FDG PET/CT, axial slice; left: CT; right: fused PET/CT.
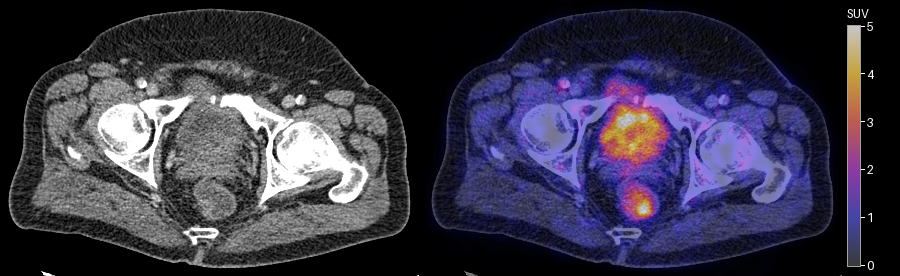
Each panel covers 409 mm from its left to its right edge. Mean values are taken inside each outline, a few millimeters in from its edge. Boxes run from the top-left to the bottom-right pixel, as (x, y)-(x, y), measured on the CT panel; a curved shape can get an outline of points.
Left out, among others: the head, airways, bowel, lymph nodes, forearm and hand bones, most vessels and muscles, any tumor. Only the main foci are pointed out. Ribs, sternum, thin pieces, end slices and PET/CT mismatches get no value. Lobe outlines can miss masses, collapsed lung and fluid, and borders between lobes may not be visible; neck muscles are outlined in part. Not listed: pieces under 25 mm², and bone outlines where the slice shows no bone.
Pelvis.
Anatomy and uptake:
Urinary bladder: (176, 102)-(245, 152) and (186, 76)-(206, 86); peak over SUV 5, where the scale ends
Left femoral artery: (296, 94)-(305, 104)
Right external iliac or femoral artery: (136, 77)-(145, 87)
Left external iliac or femoral vein: (282, 94)-(295, 107)
Right external iliac or femoral vein: (146, 84)-(158, 95)
Left gluteus maximus: (225, 191)-(384, 250); SUVmean about 0.6
Right gluteus maximus: (42, 165)-(178, 244); SUVmean about 0.5
Right gluteus medius: (46, 113)-(76, 163); SUVmean about 0.7
Right gluteus minimus: (71, 116)-(96, 156)
Left iliopsoas: (305, 104)-(339, 136); SUVmean about 1.0
Right iliopsoas: (99, 76)-(135, 100); SUVmean about 0.9
Left acetabulum, ischium and pubic bone: outline (234, 93) (249, 96) (263, 110) (290, 121) (273, 137) (273, 150) (276, 153) (278, 150) (288, 167) (307, 177) (304, 184) (279, 190) (260, 203) (268, 176) (268, 141) (262, 131) (254, 129) (241, 113) (220, 106) (225, 94); SUVmean about 1.1
Right hip bone around the acetabulum: outline (185, 96) (195, 96) (176, 118) (161, 128) (153, 151) (156, 186) (109, 158) (109, 151) (132, 148) (145, 132) (145, 124) (149, 126) (148, 116) (144, 112) (142, 116) (137, 109) (140, 102) (148, 99) (175, 101); SUVmean about 1.0
Coccyx or lowest sacrum: (184, 228)-(218, 243)
Left femur: (277, 121)-(367, 202); SUVmean about 0.9
Right femur: (98, 103)-(149, 154) and (68, 147)-(80, 160); SUVmean about 0.7
Increased uptake in or close to the urinary bladder lies at (182, 134)-(187, 138), (189, 112)-(232, 132) and (206, 139)-(217, 150); brightest of these: peak over SUV 5, where the scale ends.
There is also increased uptake at (215, 202)-(225, 214) (peak over SUV 5, where the scale ends), outside the named organs.